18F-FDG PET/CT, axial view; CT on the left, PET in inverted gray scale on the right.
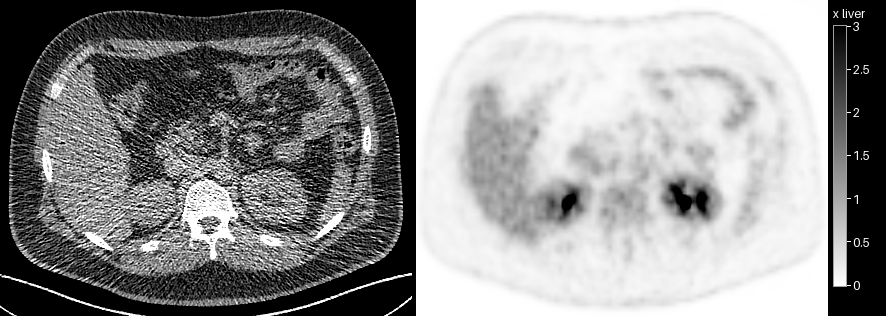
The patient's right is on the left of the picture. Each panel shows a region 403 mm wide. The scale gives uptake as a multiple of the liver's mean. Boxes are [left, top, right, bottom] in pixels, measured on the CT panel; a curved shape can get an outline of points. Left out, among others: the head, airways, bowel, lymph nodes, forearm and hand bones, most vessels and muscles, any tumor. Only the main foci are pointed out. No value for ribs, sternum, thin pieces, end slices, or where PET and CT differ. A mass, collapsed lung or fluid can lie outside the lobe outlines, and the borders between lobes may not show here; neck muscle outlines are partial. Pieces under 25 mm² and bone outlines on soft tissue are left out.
Abdomen.
| Structure | Location | Uptake |
|---|---|---|
| left kidney | [243, 170, 305, 223] | mean uptake 2.0 times the liver's |
| right kidney | [130, 183, 173, 223] | mean uptake 2.2 times the liver's |
| liver | [47, 63, 135, 240] | here 1.0 times the whole liver's mean |
| pancreas | [177, 118, 204, 148] | mean uptake 0.4 times the liver's |
| spleen | [319, 161, 353, 222] | mean uptake 0.6 times the liver's |
| aorta | [213, 160, 235, 182] | mean uptake 0.8 times the liver's |
| inferior vena cava | [163, 152, 198, 177] | mean uptake 0.9 times the liver's |
| left deep back muscles | [219, 231, 295, 269] | mean uptake 0.2 times the liver's |
| right deep back muscles | [128, 235, 207, 271] | mean uptake 0.2 times the liver's |
| vertebrae (parts of two levels) | [184, 179, 234, 241] and [193, 231, 226, 258] | mean uptake 1.0 times the liver's |
| right ribs | [53, 84, 60, 92] and [42, 150, 50, 180] and [85, 231, 110, 249] and [141, 241, 157, 251] | - |
| left ribs | [364, 125, 369, 149] and [316, 211, 343, 237] and [261, 235, 281, 244] | - |
On PET there is increased uptake at [252, 181, 292, 215], in or next to the left kidney (peak above 3 times the liver's mean, the top of the scale). On PET there is increased uptake at [134, 200, 138, 207] and [144, 189, 162, 218], in or next to the right kidney (highest among them: peak above 3 times the liver's mean, the top of the scale).